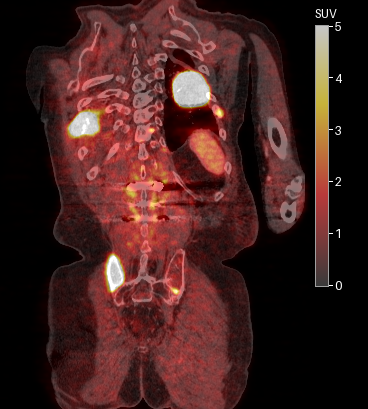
FDG PET/CT, coronal reformat; PET fused with CT.
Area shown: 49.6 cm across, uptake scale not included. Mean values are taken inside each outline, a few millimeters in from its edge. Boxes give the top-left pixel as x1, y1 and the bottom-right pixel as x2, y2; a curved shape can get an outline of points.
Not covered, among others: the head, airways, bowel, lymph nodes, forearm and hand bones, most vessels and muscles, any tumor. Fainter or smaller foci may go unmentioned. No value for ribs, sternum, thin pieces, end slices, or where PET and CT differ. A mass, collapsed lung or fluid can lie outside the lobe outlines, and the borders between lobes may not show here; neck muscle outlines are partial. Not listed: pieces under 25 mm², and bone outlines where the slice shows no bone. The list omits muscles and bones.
The plane lies in the back part of the trunk.
The left lower lobe is at x1=164 y1=97 x2=217 y2=148 and outline 168,58 177,59 178,61 187,63 195,67 196,71 184,67 179,63 166,62 166,59, SUVmean 0.5. Right lower lobe at x1=96 y1=119 x2=101 y2=122. Left upper lobe: x1=171 y1=48 x2=194 y2=66. Spleen, x1=189 y1=129 x2=224 y2=174, SUVmean 2.3.
Increased uptake in the chest, left of the midline, next to the left lower lobe covers x1=171 y1=69 x2=209 y2=107 (peak above SUV 5, the top of the scale). Increased uptake at the edge of the right ilium covers x1=106 y1=255 x2=123 y2=290 (peak above SUV 5, the top of the scale). Increased uptake in the lower chest or upper abdomen, right of the midline covers x1=68 y1=109 x2=103 y2=135 (peak above SUV 5, the top of the scale). A focus of increased uptake lies in the chest, left of the midline, next to a left rib, at x1=219 y1=109 x2=222 y2=113; peak SUV 4.1 in this picture.